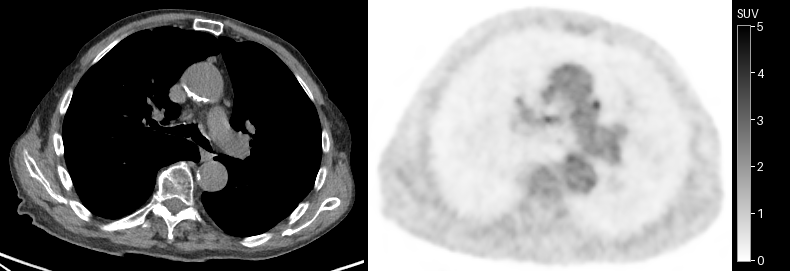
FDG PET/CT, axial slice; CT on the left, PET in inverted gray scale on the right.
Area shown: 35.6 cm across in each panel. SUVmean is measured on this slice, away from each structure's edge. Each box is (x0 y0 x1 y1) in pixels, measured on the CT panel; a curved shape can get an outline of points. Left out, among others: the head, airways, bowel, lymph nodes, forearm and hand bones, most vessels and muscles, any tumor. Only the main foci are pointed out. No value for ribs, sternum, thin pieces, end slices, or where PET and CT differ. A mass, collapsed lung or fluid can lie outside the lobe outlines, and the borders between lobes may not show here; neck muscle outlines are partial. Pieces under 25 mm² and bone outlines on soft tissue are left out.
Thoracic level.
Anatomy and uptake:
- Left lower lobe: (203 156 300 236); SUVmean 0.5
- Right lower lobe: (67 137 198 218); SUVmean 0.4
- Left upper lobe: (219 37 320 199); SUVmean 0.4
- Right upper lobe: (62 28 218 164); SUVmean 0.4
- Aorta: (183 62 223 101) and (198 160 228 191); SUVmean 2.1
- Pulmonary artery: (208 108 241 154); SUVmean 2.0
- Left deep back muscles: (176 222 209 244); SUVmean 0.9
- Right deep back muscles: (132 220 165 240); SUVmean 1.2
- Left scapula: outline 331,197 339,200 338,205 331,209 321,210 304,227 289,234 283,234 286,229 297,228 310,220 324,200
- Right scapula: outline 25,152 34,161 51,190 64,198 66,202 52,196 45,186 30,173 24,159
- Sternum: (193 18 223 34)
- Vertebrae (parts of two levels): (158 164 192 204) and (158 205 169 214) and outline 156,209 174,217 182,212 190,211 192,217 177,222 169,236 167,223 162,216 154,211; SUVmean 1.8
- Right ribs: (91 42 115 65) and (60 91 71 114) and (54 134 63 155) and (59 168 71 190) and outline 156,195 157,204 140,223 121,228 106,228 141,210 and (72 202 90 220)
- Left ribs: (298 78 313 101) and (322 133 328 152) and (315 169 325 190) and (289 205 306 224) and (240 235 268 246)